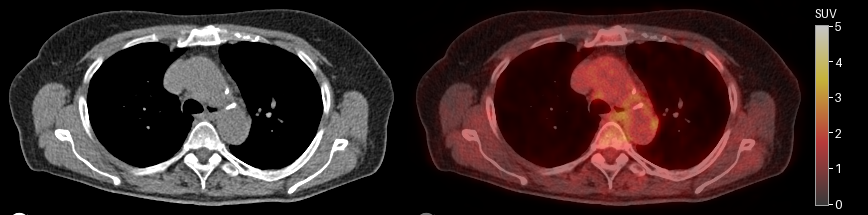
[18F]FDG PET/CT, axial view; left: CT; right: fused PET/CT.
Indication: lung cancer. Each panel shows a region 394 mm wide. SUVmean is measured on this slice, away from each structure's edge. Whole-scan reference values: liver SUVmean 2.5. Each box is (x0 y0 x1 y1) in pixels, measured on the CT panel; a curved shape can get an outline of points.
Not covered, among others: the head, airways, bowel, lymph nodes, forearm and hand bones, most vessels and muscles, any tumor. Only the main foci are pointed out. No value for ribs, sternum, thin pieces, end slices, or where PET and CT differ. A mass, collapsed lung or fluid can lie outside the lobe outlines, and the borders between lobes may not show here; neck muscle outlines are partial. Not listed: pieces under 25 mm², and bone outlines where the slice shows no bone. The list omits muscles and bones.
Thoracic level.
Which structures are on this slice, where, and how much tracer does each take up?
Structures:
- Left lower lobe: (230 140 295 169); SUVmean about 0.7, well below the liver
- Left upper lobe: (221 42 321 158); SUVmean about 0.5, well below the liver
- Right upper lobe: (88 43 192 167); SUVmean about 0.5, well below the liver
- Aorta: (185 57 228 105) and (216 106 249 144); SUVmean about 1.7, below the liver